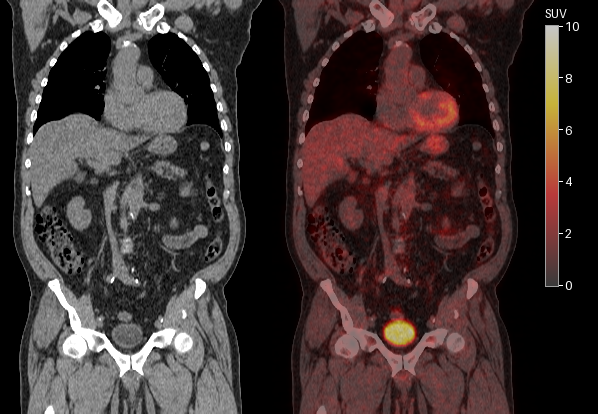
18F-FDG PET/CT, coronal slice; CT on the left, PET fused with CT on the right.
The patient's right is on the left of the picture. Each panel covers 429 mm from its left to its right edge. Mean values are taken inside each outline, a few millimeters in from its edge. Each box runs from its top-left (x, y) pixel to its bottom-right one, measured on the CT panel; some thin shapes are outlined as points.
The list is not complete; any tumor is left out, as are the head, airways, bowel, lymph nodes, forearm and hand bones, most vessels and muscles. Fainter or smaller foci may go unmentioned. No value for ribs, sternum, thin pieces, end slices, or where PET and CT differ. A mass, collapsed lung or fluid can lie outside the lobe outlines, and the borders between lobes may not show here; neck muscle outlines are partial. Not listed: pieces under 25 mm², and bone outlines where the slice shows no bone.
The plane lies in the middle of the trunk.
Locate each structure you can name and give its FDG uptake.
Structures:
Bladder: (112, 322) to (141, 347); SUV up to 9.3 here
Left kidney: (169, 217) to (177, 226)
Right kidney: (67, 197) to (90, 229)
Liver: (29, 114) to (147, 207); mean SUV 2.0
Lower lobe of the left lung: (187, 88) to (221, 136); mean SUV 0.4
Lower lobe of the right lung: (33, 75) to (100, 134); mean SUV 0.4
Middle lobe of the right lung: (65, 75) to (103, 113); mean SUV 0.6
Upper lobe of the left lung: (148, 34) to (208, 102); mean SUV 0.5
Upper lobe of the right lung: (49, 32) to (109, 81); mean SUV 0.4
Pancreas: (155, 161) to (185, 179); mean SUV 1.2
Stomach with its contents: (147, 135) to (175, 156); mean SUV 2.8
Heart muscle: outline (152, 90) (171, 90) (182, 97) (186, 105) (186, 121) (175, 132) (150, 132) (139, 125) (136, 111) (151, 126) (163, 127) (164, 129) (175, 126) (181, 119) (181, 105) (178, 101) (169, 95) (148, 98) (147, 94); mean SUV 2.6
Right atrium: (103, 88) to (135, 130); mean SUV 1.3
Left ventricle: (136, 96) to (180, 128); mean SUV 2.7
Right ventricle: (135, 118) to (139, 126)
Aorta: (113, 45) to (141, 104) and (128, 182) to (142, 214); mean SUV 1.4
Left iliac artery: (131, 266) to (137, 284)
Left external iliac or femoral artery: (158, 315) to (161, 321)
Right iliac artery: (106, 274) to (114, 282)
Right external iliac artery: (98, 315) to (102, 319)
Left common iliac vein: (118, 268) to (131, 284); mean SUV 1.2
Left external iliac or femoral vein: (154, 318) to (161, 327)
Right common iliac vein: (113, 264) to (119, 274)
Right external iliac or femoral vein: (96, 318) to (102, 327)
IVC: (103, 185) to (113, 220) and (108, 229) to (122, 261)
Portal or splenic vein: (85, 159) to (107, 171) and (155, 169) to (163, 173)
Pulmonary artery: (136, 66) to (151, 87); mean SUV 1.2
Right gluteus medius: (33, 309) to (46, 334); mean SUV 1.0
Left gluteus minimus: (202, 320) to (205, 325)
Right gluteus minimus: (49, 292) to (61, 323)
Left iliopsoas muscle: (164, 283) to (194, 325) and (184, 341) to (202, 370); mean SUV 1.1
Right iliopsoas muscle: (64, 288) to (94, 327) and (59, 360) to (73, 377); mean SUV 1.1
Left acetabulum and pubis: outline (164, 328) (172, 328) (173, 330) (168, 344) (150, 348) (141, 365) (142, 374) (139, 374) (132, 368) (132, 354) (135, 354) (145, 346) (152, 333) (159, 332); mean SUV 1.4
Left iliac bone: (195, 277) to (204, 299) and (183, 311) to (185, 317); mean SUV 1.5
Right iliac bone, acetabulum and pubis: outline (52, 279) (58, 279) (59, 289) (67, 304) (72, 307) (79, 320) (80, 327) (103, 333) (115, 350) (128, 356) (129, 368) (121, 376) (118, 363) (105, 347) (98, 351) (90, 349) (84, 337) (82, 338) (71, 327) (67, 309) (61, 304) (54, 290) (48, 284); mean SUV 1.3
Left clavicle: (139, 4) to (163, 29); mean SUV 1.2
Right clavicle: (98, 0) to (120, 27); mean SUV 1.4
Left femur: (174, 332) to (191, 353); mean SUV 0.9
Right femur: (62, 333) to (86, 359) and (44, 405) to (53, 413); mean SUV 1.1
Right ribs: (90, 21) to (102, 33) and (73, 30) to (79, 36) and (60, 43) to (66, 50) and (50, 58) to (55, 66) and (42, 79) to (46, 85) and (36, 96) to (41, 102) and (31, 111) to (36, 121) and (27, 133) to (31, 143) and (26, 159) to (29, 168) and (26, 185) to (29, 194)
Left ribs: (157, 22) to (168, 33) and (178, 34) to (185, 40) and (193, 45) to (198, 53) and (203, 64) to (208, 70) and (211, 84) to (215, 91) and (217, 103) to (221, 111) and (221, 120) to (225, 130) and (225, 142) to (229, 151) and (223, 167) to (227, 171)